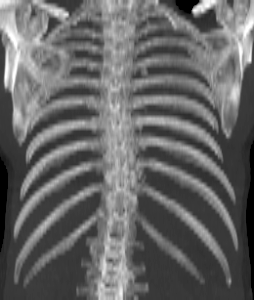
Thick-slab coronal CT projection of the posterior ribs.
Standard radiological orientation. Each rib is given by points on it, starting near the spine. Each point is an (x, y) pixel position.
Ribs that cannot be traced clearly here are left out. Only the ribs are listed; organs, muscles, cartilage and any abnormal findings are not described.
Right 1st rib: (90, 7)
Left 1st rib: (169, 9)
Right 2nd rib: (90, 16) (49, 35)
Right 3rd rib: (90, 32)
Left 3rd rib: (149, 27) (169, 25)
Right 4th rib: (90, 47) (69, 47)
Left 4th rib: (149, 43) (170, 41)
Right 5th rib: (89, 64)
Left 5th rib: (148, 62) (169, 60) (189, 64)
Right 6th rib: (87, 80) (67, 82)
Left 6th rib: (146, 80) (167, 80) (187, 84)
Right 7th rib: (85, 100) (65, 103) (44, 112)
Left 7th rib: (144, 101) (165, 101) (185, 103)
Right 8th rib: (86, 122) (66, 126) (46, 135)
Left 8th rib: (144, 118) (165, 122) (187, 128)
Right 9th rib: (89, 143) (68, 149) (48, 161)
Left 9th rib: (147, 139) (168, 145) (190, 153)
Right 10th rib: (91, 165) (70, 174) (49, 187)
Left 10th rib: (149, 163) (170, 172) (191, 182)
Right 11th rib: (91, 189) (69, 203) (45, 224)
Left 11th rib: (149, 191) (169, 203) (188, 217)
Right 12th rib: (88, 224) (63, 245) (40, 262)
Left 12th rib: (146, 225) (163, 243) (182, 259)